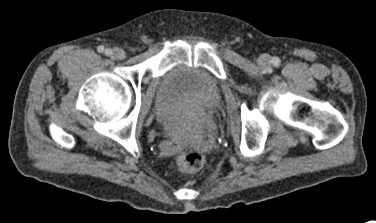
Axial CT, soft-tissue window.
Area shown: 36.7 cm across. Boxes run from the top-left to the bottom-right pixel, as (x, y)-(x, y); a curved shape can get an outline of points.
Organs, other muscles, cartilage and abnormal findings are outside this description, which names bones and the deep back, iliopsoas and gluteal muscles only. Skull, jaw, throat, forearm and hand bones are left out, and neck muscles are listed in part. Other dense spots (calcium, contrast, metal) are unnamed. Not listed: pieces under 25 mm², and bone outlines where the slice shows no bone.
Pelvic level.
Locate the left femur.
At (259, 90)-(347, 148).
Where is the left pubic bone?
At (194, 42)-(225, 78).
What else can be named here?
Left acetabulum and ischium: (240, 104)-(269, 155)
Coccyx or lowest sacrum: (177, 188)-(195, 198)
Left iliopsoas: (283, 62)-(315, 92)
Right gluteus medius: (25, 98)-(55, 141)
Left gluteus maximus: outline (340, 148) (350, 150) (350, 158) (344, 163) (306, 170) (225, 194) (209, 194) (211, 185) (240, 168) (329, 153)
Right iliopsoas: (60, 50)-(102, 69)
Right gluteus minimus: (52, 108)-(59, 123)
Right gluteus maximus: outline (34, 141) (92, 161) (132, 168) (155, 181) (164, 190) (165, 198) (157, 200) (98, 175) (39, 166) (31, 155)
Right hip bone: outline (176, 41) (185, 42) (190, 47) (190, 63) (176, 64) (158, 77) (146, 75) (142, 79) (139, 85) (141, 104) (135, 124) (138, 150) (133, 154) (96, 129) (97, 122) (121, 116) (129, 99) (132, 102) (136, 95) (131, 81) (116, 75) (116, 68) (141, 64) (158, 55) (166, 42)
Right femur: (75, 72)-(130, 122) and (50, 122)-(73, 147)